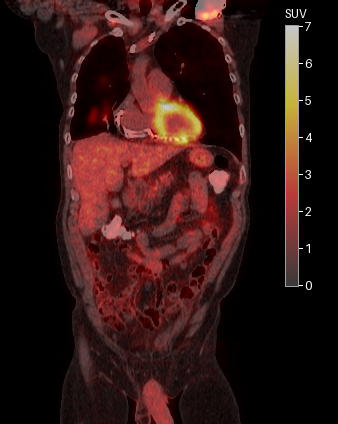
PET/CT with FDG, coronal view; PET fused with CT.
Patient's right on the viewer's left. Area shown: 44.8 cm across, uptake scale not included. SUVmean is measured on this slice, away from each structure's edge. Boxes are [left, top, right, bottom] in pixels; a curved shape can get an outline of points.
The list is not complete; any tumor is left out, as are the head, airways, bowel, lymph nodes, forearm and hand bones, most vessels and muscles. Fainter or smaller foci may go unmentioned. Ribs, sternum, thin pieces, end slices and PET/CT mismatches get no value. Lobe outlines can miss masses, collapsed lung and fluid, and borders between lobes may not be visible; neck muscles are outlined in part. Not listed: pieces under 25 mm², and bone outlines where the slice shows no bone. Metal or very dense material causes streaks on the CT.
The plane lies in the front part of the trunk.
The liver is at [71, 133, 181, 235], SUVmean 2.3. The left lower lobe is at [202, 120, 240, 158], SUVmean 0.3. Right lower lobe: [76, 133, 91, 138]. Right middle lobe, [71, 96, 123, 138], SUVmean 0.5. The left upper lobe is at [155, 23, 236, 130], SUVmean 0.4. Right upper lobe [76, 38, 127, 100]: SUVmean 0.4. Pancreas, [138, 171, 173, 211], SUVmean 1.7. Stomach, [188, 146, 213, 166], SUVmean 2.6. Left thyroid lobe: [147, 9, 156, 22]. The right thyroid lobe is at [133, 4, 138, 10]. Myocardium, outline 163,103 181,103 195,111 203,122 203,132 200,136 187,143 171,143 157,138 153,132 150,118 156,120 157,125 168,137 177,141 189,139 197,132 197,122 192,115 182,110 164,110 161,106, SUVmean 4.8. The right atrium is at [113, 96, 147, 138], SUVmean 1.4. Left ventricle [152, 107, 196, 140]: SUVmean 3.3. Right ventricle at [144, 118, 156, 138]. The aorta is at [132, 58, 156, 113], SUVmean 1.8. The portal and splenic vein is at [122, 161, 126, 166]. Pulmonary artery, [147, 69, 171, 98], SUVmean 1.7. Left clavicle at outline 178,0 184,0 184,5 178,8 173,16 165,22 164,19 167,11. The right clavicle is at [105, 11, 133, 25], SUVmean 1.0. Right ribs at [109, 28, 121, 35] and [90, 41, 96, 46] and [78, 56, 83, 63] and [72, 73, 76, 82] and [71, 94, 75, 102] and [69, 107, 72, 117] and [64, 133, 69, 143] and [67, 165, 71, 177] and [71, 189, 72, 198]. Left ribs at [177, 17, 191, 25] and [202, 26, 209, 31] and [218, 38, 224, 44] and [225, 54, 229, 63] and [229, 73, 234, 82] and [234, 94, 238, 102] and [239, 124, 243, 136] and [240, 165, 245, 181].
There is a focus of increased uptake in the lower neck or upper chest, left of the midline (peak SUV 4.5 in this picture), at [201, 9, 217, 18].